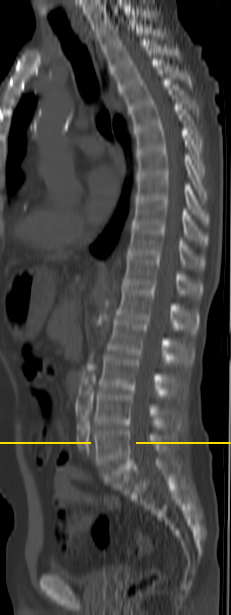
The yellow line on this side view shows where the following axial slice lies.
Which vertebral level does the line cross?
The line runs through the body of L5.
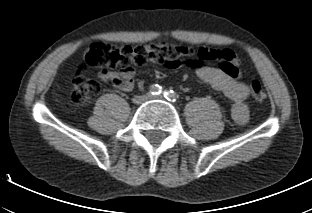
Transverse CT slice, soft-tissue window.
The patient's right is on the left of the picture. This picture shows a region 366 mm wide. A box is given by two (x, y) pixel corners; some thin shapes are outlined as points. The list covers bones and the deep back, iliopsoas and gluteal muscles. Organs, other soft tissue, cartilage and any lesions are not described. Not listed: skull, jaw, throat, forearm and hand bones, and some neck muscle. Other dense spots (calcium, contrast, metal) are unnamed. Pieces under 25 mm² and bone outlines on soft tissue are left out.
The L5 vertebra is at outline (154, 100) (164, 101) (174, 108) (182, 130) (194, 142) (185, 144) (175, 141) (158, 155) (154, 170) (150, 171) (151, 160) (145, 148) (134, 138) (118, 138) (117, 133) (131, 123) (140, 106). The left ilium is at outline (271, 118) (277, 119) (275, 133) (255, 138) (227, 152) (204, 174) (197, 176) (196, 166) (205, 148) (240, 138). The right ilium is at outline (38, 102) (63, 125) (100, 142) (108, 156) (108, 167) (104, 169) (99, 166) (93, 155) (76, 140) (36, 120) (33, 108). The left deep back muscles are at (158, 155)-(191, 185). Right deep back muscles at (112, 148)-(147, 183). Left gluteus medius: (213, 137)-(269, 169). Right gluteus medius: outline (41, 125) (50, 127) (78, 143) (90, 154) (92, 161) (85, 162) (51, 144) (39, 132). Left psoas at (184, 98)-(221, 138). Right psoas: (89, 95)-(129, 132).